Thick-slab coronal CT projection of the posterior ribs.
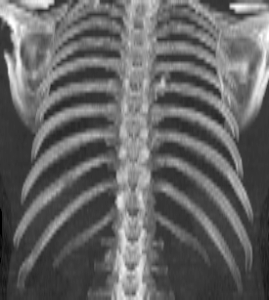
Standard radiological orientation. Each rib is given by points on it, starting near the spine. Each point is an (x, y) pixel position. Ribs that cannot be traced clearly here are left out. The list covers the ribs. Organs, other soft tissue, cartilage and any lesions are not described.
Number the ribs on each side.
Right 2nd rib: (70, 11)
Right 3rd rib: (112, 11) (92, 9) (68, 24)
Right 4th rib: (110, 26) (90, 23) (67, 34)
Right 5th rib: (109, 43) (88, 43) (66, 50)
Right 6th rib: (108, 63) (87, 62) (66, 68)
Right 7th rib: (106, 85) (85, 86) (63, 93)
Right 8th rib: (104, 109) (83, 110) (62, 118)
Right 9th rib: (104, 131) (83, 139) (62, 148)
Right 10th rib: (104, 158) (83, 168) (63, 183)
Right 11th rib: (103, 186) (83, 198) (62, 217)
Right 12th rib: (103, 221) (83, 237) (61, 255)
Left 2nd rib: (172, 2)
Left 3rd rib: (171, 12) (191, 15) (209, 29)
Left 4th rib: (168, 28) (189, 30) (209, 41)
Left 5th rib: (167, 47) (188, 47) (208, 58)
Left 6th rib: (166, 66) (186, 68) (207, 76)
Left 7th rib: (164, 87) (185, 89) (205, 97)
Left 8th rib: (162, 111) (183, 113) (204, 122)
Left 9th rib: (162, 135) (183, 140) (204, 151)
Left 10th rib: (162, 160) (183, 166) (204, 183)
Left 11th rib: (163, 187) (183, 199) (204, 221)
Left 12th rib: (162, 220) (183, 235) (203, 252)